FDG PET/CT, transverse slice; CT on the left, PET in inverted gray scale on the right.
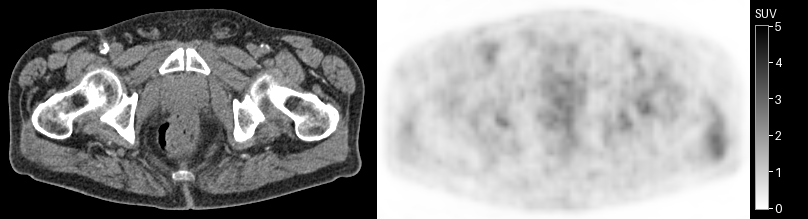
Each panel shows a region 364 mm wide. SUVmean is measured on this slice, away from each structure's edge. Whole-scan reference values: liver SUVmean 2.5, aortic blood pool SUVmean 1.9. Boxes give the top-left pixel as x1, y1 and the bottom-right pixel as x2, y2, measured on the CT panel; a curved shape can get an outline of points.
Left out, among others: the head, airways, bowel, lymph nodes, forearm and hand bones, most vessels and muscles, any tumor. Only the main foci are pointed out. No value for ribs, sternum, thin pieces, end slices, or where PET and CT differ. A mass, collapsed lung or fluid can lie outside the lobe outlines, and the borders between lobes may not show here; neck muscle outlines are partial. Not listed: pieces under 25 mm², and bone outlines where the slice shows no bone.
The slice passes through the pelvis.
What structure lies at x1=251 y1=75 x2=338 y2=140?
Left femur, mean SUV 1.0.
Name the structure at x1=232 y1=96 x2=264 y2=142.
Left acetabulum and ischium, mean SUV 1.6.
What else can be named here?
Left femoral artery: x1=260 y1=44 x2=268 y2=51
Left iliopsoas muscle: x1=274 y1=52 x2=304 y2=85; mean SUV 1.1
Right pelvic bone around the acetabulum: x1=102 y1=93 x2=138 y2=143; mean SUV 1.5
Left gluteus maximus: x1=203 y1=140 x2=344 y2=192; mean SUV 0.9
Coccyx or lowest sacrum: x1=174 y1=170 x2=188 y2=179
Right body of the pubic bone: x1=159 y1=49 x2=182 y2=74; mean SUV 1.5
Right femur: x1=32 y1=69 x2=121 y2=138; mean SUV 0.9
Left body of the pubic bone: x1=186 y1=49 x2=210 y2=74; mean SUV 1.5
Right gluteus maximus: x1=25 y1=140 x2=164 y2=194; mean SUV 0.8
Right iliopsoas muscle: x1=66 y1=50 x2=97 y2=77; mean SUV 0.9
Right femoral artery: x1=98 y1=43 x2=107 y2=52
Right femoral vein: x1=111 y1=44 x2=121 y2=52